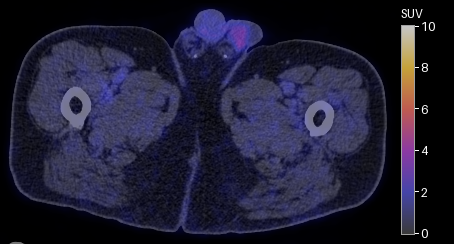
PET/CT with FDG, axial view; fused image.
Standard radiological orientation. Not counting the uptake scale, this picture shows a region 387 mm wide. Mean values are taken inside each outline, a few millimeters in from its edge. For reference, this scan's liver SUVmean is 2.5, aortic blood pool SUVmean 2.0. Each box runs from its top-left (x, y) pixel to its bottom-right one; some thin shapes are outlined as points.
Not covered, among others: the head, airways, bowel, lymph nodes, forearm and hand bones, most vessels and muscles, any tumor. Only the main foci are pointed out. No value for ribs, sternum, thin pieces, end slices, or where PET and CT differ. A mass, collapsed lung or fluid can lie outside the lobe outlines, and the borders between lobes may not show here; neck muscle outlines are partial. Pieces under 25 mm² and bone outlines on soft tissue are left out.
Level of the upper thighs, below the pelvic bones.
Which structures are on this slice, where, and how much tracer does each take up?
| Structure | Location | Uptake |
|---|---|---|
| left gluteus maximus | (252, 153) to (331, 214) | SUVmean about 0.7 |
| right gluteus maximus | (52, 143) to (121, 202) | SUVmean about 0.7 |
| left femur | (305, 100) to (333, 136) | SUVmean about 0.7 |
| right femur | (60, 86) to (90, 127) | SUVmean about 0.5 |